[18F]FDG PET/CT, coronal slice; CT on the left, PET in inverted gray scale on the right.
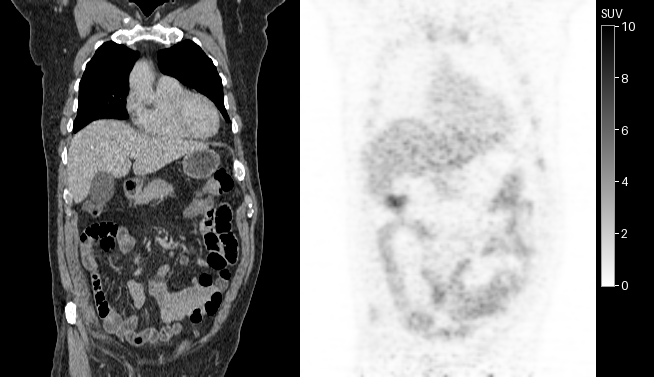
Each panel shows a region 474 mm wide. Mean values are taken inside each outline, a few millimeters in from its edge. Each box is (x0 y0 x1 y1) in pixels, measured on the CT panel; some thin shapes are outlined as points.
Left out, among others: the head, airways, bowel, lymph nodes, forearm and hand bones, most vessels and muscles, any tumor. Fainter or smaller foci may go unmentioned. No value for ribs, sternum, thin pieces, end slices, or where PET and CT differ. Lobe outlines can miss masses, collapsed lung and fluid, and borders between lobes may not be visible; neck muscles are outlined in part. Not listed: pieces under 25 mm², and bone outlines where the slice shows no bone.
The plane lies in the front part of the trunk.
Outlined structures:
Gallbladder: (88 171 114 202); SUVmean about 1.0 outside the focus
Liver: (67 120 206 203); SUVmean about 2.3
Right middle lobe: (73 86 127 130); SUVmean about 0.5
Left upper lobe: (158 41 228 119); SUVmean about 0.3
Right upper lobe: (79 41 138 87); SUVmean about 0.4
Pancreas: (134 178 173 203); SUVmean about 1.4
Stomach: (181 148 219 177); SUVmean about 0.5
Myocardium: outline 183,92 199,92 213,101 219,113 220,123 217,132 210,138 195,138 179,127 172,113 171,105 174,99 178,98; SUVmean about 1.3
Right atrium: (124 90 149 128); SUVmean about 1.5
Left ventricle: (184 98 215 134); SUVmean about 1.4
Right ventricle: (146 83 189 138); SUVmean about 1.8
Aorta: (130 62 153 98); SUVmean about 1.5
Portal and splenic vein: (131 156 135 157)
Pulmonary artery: (157 75 176 85); SUVmean about 1.7
Right iliopsoas: (81 341 83 346)
Right hip bone: (65 302 74 323); SUVmean about 1.4
Right clavicle: (125 19 127 22)
Sternum: (129 24 167 42)
Right ribs: (111 32 119 42) and (95 41 102 48) and (82 58 89 70) and (74 79 79 91) and (73 99 76 110) and (67 118 72 130) and (61 148 66 162) and (63 189 67 198)
Left ribs: (175 28 181 40) and (193 38 200 46) and (208 56 216 65) and (219 73 225 85) and (224 96 227 108) and (232 118 237 130) and (234 159 243 179)
A focus of increased uptake lies at the edge of the gallbladder, at (87 195 103 207); peak SUV 7.0 in this picture.
Further areas of uptake in the abdomen or pelvis: (135 293 142 301), (180 304 182 307), (135 287 136 292) and (203 199 207 200); brightest of these: peak SUV 4.7 in this picture.